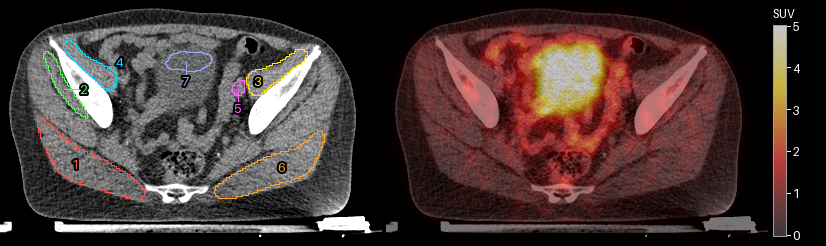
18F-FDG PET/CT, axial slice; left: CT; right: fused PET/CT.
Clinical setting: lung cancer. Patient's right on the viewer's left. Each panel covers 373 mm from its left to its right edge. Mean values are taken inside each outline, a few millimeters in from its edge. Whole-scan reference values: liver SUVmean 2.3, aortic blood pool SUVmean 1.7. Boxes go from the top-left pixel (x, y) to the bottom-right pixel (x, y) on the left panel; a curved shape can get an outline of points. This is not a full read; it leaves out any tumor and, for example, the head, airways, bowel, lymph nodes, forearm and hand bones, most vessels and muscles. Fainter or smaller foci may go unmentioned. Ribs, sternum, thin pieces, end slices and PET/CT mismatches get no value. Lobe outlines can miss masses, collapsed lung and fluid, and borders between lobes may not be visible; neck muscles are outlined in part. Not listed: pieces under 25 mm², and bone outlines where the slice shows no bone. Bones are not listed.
Pelvis.
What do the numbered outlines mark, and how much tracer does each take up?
1: right gluteus maximus, SUVmean about 0.6
2: right gluteus minimus, SUVmean about 0.8
3: left iliopsoas, SUVmean about 0.8
4: right iliopsoas, SUVmean about 0.8
5: left external iliac vein
6: left gluteus maximus, SUVmean about 0.6
7: urinary bladder, peak over SUV 5, where the scale ends
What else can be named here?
Right external iliac vein: (118, 76) to (127, 85)
Left gluteus medius: outline (325, 69) (330, 69) (336, 79) (336, 92) (327, 115) (298, 141) (276, 147) (266, 144) (266, 139) (275, 129) (314, 95); SUVmean about 0.7
Right gluteus medius: outline (34, 57) (44, 65) (54, 95) (93, 133) (94, 144) (78, 141) (38, 112) (29, 78) (29, 63); SUVmean about 0.7
Left gluteus minimus: outline (315, 62) (322, 62) (325, 67) (311, 92) (285, 118) (275, 121); SUVmean about 0.7
Increased uptake in or close to the urinary bladder lies at (152, 48) to (214, 111); peak over SUV 5, where the scale ends.